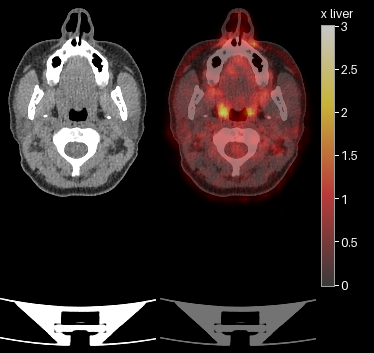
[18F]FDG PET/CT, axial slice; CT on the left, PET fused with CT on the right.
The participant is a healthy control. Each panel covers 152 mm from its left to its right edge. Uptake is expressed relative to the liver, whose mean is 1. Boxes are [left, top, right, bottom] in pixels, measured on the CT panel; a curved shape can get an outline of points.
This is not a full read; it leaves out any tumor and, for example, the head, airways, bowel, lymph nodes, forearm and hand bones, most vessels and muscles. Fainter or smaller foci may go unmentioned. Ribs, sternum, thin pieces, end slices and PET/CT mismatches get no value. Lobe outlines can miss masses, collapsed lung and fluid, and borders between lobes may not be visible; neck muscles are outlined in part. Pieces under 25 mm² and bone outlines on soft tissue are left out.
Level of the upper cervical spine.
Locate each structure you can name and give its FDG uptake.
[{"structure": "cervical vertebra", "location": "[53, 127, 98, 175]", "uptake": "about 0.7 x liver"}]
Focal uptake at the level of the upper neck, right of the midline, in front of the spine, at [58, 103, 69, 117]: up to 2.7 x liver. There is a focus of increased uptake at the level of the upper neck, left of the midline, in front of the spine (up to 2.0 x liver), at [85, 107, 94, 115].